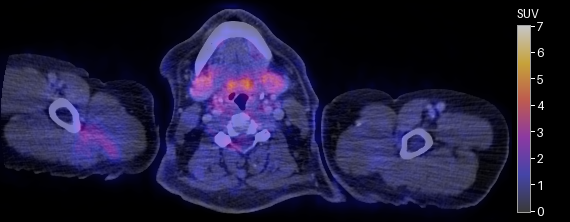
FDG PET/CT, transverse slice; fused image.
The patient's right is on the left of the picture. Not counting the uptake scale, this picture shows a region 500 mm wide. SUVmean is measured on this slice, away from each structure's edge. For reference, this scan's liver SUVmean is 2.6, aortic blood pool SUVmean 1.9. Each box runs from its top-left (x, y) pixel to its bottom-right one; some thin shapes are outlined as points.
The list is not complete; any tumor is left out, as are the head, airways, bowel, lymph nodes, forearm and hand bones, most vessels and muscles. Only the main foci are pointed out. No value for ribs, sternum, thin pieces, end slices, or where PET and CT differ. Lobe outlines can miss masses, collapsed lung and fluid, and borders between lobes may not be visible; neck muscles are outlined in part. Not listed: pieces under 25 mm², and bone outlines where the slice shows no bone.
Level of the middle cervical spine.
Left humerus, (400, 129) to (431, 160), mean SUV 0.9. Right humerus, (50, 99) to (80, 133), mean SUV 1.0. Cervical vertebrae (parts of two levels) at (232, 113) to (248, 124) and (248, 121) to (256, 134) and (228, 124) to (237, 135) and (254, 130) to (270, 144) and (215, 132) to (230, 146).
Focal uptake at the level of the middle of the neck, near the midline, in front of the spine, at (240, 78) to (252, 89): SUV up to 4.7 here.